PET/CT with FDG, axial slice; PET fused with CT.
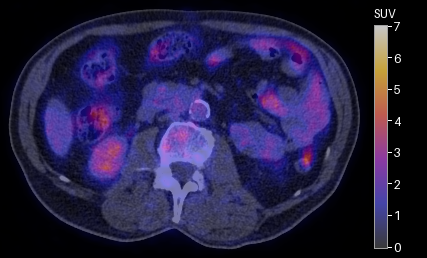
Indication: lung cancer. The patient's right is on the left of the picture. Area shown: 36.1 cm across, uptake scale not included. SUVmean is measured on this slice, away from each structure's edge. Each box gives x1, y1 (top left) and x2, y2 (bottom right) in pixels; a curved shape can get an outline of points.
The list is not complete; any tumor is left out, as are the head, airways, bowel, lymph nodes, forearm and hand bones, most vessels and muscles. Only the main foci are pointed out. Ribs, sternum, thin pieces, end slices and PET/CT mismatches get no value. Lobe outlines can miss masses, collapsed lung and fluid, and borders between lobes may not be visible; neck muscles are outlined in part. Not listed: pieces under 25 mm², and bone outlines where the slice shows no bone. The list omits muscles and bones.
Abdominal level.
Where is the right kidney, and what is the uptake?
At x1=88 y1=135 x2=126 y2=177; mean SUV 3.0.
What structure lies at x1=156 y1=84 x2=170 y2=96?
Pancreas.
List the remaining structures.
Aorta: x1=188 y1=100 x2=209 y2=120; mean SUV 1.9
Liver: x1=45 y1=98 x2=72 y2=154; mean SUV 1.6